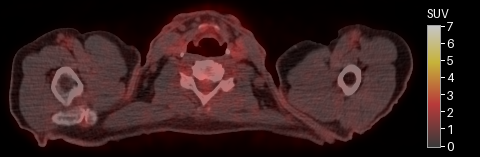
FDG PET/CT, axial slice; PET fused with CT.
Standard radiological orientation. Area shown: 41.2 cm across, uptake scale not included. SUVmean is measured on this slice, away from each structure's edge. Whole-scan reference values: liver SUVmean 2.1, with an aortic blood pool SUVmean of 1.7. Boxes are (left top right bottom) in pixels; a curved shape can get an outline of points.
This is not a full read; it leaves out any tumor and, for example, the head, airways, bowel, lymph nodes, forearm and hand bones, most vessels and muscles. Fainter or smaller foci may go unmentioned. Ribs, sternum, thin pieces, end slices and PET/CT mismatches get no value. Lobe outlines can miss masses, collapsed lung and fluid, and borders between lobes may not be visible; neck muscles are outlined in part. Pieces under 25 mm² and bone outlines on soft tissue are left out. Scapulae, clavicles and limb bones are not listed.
Middle of the neck.
The left paraspinal muscles (part) are at (212 97 230 113). Right paraspinal muscles (part) at (171 96 191 110). Cervical vertebrae (parts of two levels): (201 61 217 69) and (192 62 223 81) and outline 180,73 191,78 196,89 203,95 208,95 220,82 230,78 232,78 232,87 228,90 218,89 203,104 191,89 181,86.